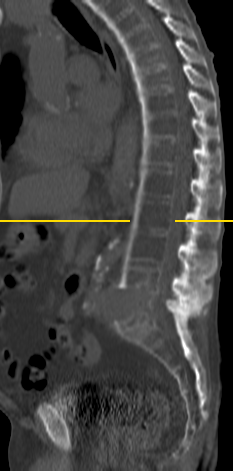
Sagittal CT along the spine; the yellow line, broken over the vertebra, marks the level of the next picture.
The line runs through the body of L2.
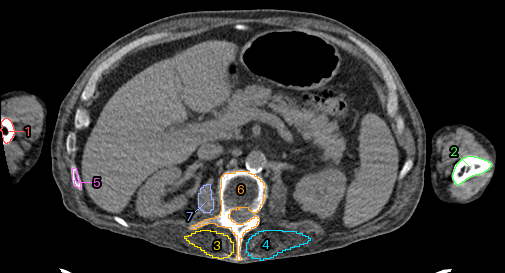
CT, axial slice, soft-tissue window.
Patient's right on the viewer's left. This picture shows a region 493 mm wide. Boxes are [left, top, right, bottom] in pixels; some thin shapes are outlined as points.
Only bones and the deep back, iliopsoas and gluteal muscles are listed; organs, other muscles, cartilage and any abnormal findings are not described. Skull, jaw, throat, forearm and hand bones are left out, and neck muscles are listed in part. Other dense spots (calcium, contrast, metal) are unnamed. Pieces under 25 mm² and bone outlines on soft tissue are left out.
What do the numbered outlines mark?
1: right humerus
2: left humerus
3: right deep back muscles
4: left deep back muscles
5: right 11th rib
6: L2 vertebra
7: right psoas
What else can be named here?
Left 11th rib: [400, 164, 410, 177]
Right 9th rib: [75, 114, 83, 126]
Right 10th rib: [66, 136, 74, 152]
Right 12th rib: [115, 218, 126, 226]
Left psoas: [271, 181, 283, 214]